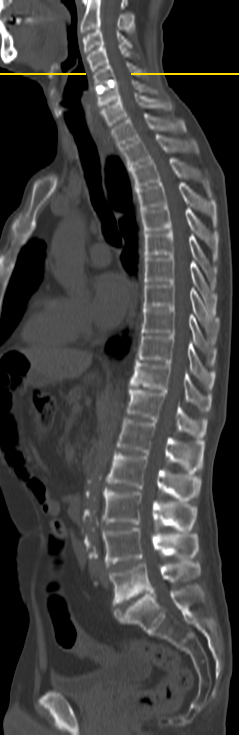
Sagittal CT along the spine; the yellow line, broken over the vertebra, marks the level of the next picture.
The line runs through the body of C5.
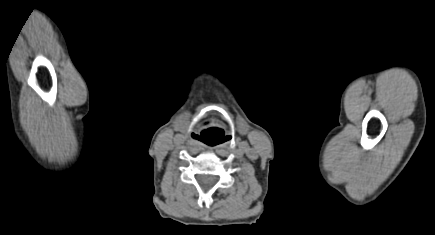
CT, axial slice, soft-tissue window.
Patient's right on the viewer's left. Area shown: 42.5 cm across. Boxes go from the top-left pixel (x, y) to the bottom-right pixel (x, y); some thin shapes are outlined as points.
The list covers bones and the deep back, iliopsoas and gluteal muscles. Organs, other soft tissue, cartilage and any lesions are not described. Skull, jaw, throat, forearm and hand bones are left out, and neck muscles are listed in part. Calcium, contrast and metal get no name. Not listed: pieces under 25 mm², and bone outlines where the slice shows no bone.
| Structure | Location |
|---|---|
| C5 vertebra | (181, 151) to (237, 207) |
| left humerus | (361, 109) to (387, 148) |
| right humerus | (28, 53) to (56, 103) |